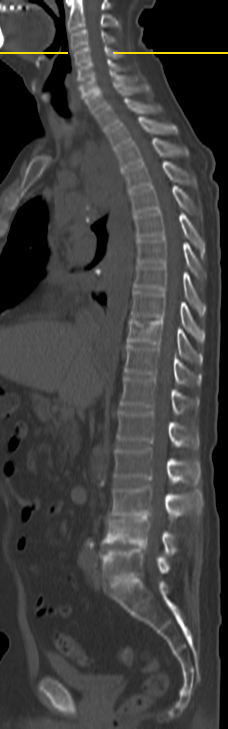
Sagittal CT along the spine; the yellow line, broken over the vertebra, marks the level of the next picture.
The line runs through the body of C4.
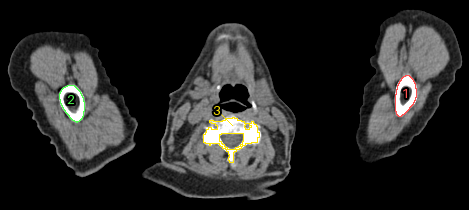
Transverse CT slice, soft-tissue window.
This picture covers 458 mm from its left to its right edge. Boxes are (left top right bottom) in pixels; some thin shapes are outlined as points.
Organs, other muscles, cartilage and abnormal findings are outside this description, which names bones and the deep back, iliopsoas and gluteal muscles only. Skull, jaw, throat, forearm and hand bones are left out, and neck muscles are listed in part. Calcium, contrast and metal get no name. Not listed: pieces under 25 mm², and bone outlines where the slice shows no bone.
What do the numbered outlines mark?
1: left humerus
2: right humerus
3: C4